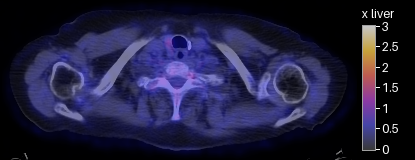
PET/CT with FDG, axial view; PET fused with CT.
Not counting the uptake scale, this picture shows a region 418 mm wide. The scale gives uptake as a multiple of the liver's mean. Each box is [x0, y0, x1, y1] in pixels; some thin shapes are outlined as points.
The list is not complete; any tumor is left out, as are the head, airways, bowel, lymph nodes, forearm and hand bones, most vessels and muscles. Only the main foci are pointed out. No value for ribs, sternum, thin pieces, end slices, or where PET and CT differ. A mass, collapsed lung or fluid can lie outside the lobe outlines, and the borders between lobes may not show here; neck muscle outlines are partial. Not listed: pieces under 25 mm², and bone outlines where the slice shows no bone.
Lower neck and top of the chest.
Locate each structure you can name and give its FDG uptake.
On this slice:
Left thyroid lobe: [186, 33, 196, 51]
Right thyroid lobe: [164, 35, 174, 52]
Left deep back muscles: [181, 97, 201, 121]; mean uptake 0.4 times the liver's
Right deep back muscles: [149, 91, 169, 117]; mean uptake 0.3 times the liver's
Left clavicle: outline 221,46 231,50 248,72 252,86 256,87 255,95 248,89 242,75 221,49
Right clavicle: outline 143,41 120,68 107,90 97,96 85,95 131,45
Left humerus: [273, 64, 307, 102]; mean uptake 0.1 times the liver's
Right humerus: [50, 62, 83, 100]; mean uptake 0.2 times the liver's
Left scapula: [256, 76, 277, 99] and [279, 107, 304, 123]
Right scapula: [56, 100, 79, 118]
Vertebrae (parts of two levels): [166, 61, 188, 75] and outline 184,75 203,82 204,86 190,87 186,91 178,104 178,119 172,119 174,101 171,92 164,86 145,88 145,84 150,79 163,78 178,90 187,80
Right rib: [139, 77, 148, 85]
Left rib: [191, 72, 221, 84]